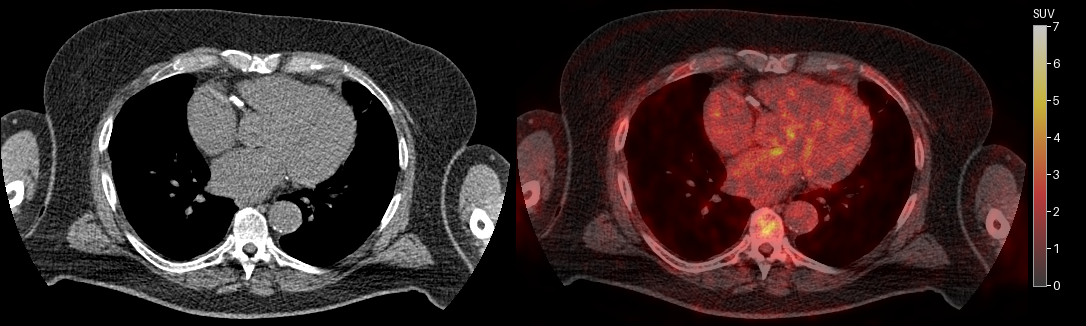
[18F]FDG PET/CT, transverse slice; left: CT; right: fused PET/CT.
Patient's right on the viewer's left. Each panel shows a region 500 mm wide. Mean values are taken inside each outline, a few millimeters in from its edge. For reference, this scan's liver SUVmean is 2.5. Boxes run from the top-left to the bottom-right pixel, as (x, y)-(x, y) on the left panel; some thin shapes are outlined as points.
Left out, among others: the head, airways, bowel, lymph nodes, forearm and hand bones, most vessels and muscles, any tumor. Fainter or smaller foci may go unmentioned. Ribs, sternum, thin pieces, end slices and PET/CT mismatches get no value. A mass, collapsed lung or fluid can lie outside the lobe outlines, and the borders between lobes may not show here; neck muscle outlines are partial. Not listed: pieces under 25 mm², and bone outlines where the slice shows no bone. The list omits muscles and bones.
Chest.
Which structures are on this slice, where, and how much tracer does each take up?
[{"structure": "left lower lobe", "location": "(280, 164)-(397, 265)", "uptake": "SUVmean 0.6, well below the liver"}, {"structure": "right lower lobe", "location": "(112, 110)-(236, 258)", "uptake": "SUVmean 0.6, well below the liver"}, {"structure": "right middle lobe", "location": "(109, 75)-(194, 158)", "uptake": "SUVmean 0.6, well below the liver"}, {"structure": "left upper lobe", "location": "(343, 82)-(397, 169)", "uptake": "SUVmean 0.5, well below the liver"}, {"structure": "myocardium", "location": "outline (321, 95) (334, 95) (347, 102) (356, 121) (356, 131) (347, 157) (330, 175) (314, 183) (300, 183) (292, 178) (289, 169) (316, 169) (332, 154) (343, 128) (341, 116) (336, 109) (321, 106) (304, 115) (290, 129) (277, 128) (271, 123) (271, 118)", "uptake": "SUVmean 1.7, below the liver"}, {"structure": "left atrium", "location": "(215, 145)-(287, 197)", "uptake": "SUVmean 2.2, similar to the liver"}, {"structure": "right atrium", "location": "(189, 90)-(236, 154)", "uptake": "SUVmean 2.1, below the liver"}, {"structure": "left ventricle", "location": "(263, 107)-(342, 169)", "uptake": "SUVmean 2.2, similar to the liver"}, {"structure": "right ventricle", "location": "(240, 76)-(323, 118)", "uptake": "SUVmean 1.7, below the liver"}, {"structure": "aorta", "location": "(268, 201)-(302, 234) and (238, 118)-(260, 144)", "uptake": "SUVmean 2.0, below the liver"}]